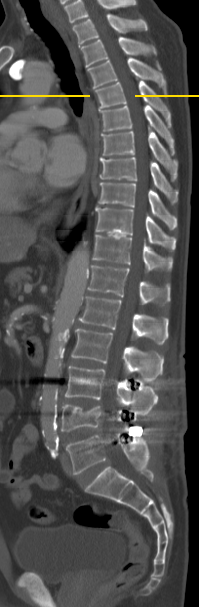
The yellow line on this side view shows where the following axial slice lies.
Level: T5.
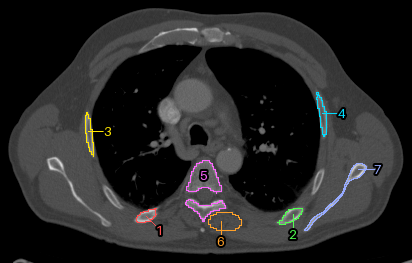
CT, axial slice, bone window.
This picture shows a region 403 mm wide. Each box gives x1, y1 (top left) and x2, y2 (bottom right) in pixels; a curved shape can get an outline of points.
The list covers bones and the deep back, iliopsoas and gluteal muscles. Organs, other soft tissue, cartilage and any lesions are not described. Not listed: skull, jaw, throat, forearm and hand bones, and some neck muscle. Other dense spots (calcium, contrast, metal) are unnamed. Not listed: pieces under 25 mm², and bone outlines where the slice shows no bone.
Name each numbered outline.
1: right 5th rib
2: left 5th rib
3: right 3rd rib
4: left 3rd rib
5: T5 vertebra
6: left deep back muscles
7: left scapula
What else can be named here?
Left 4th rib: x1=311 y1=169 x2=324 y2=193
Right 2nd rib: x1=139 y1=37 x2=159 y2=51
Right 4th rib: x1=103 y1=186 x2=122 y2=208
Sternum: x1=194 y1=28 x2=225 y2=43
Right scapula: outline 53,156 62,162 76,194 108,221 109,225 103,224 96,214 74,197 66,179 59,172 49,169 46,161
Right deep back muscles: x1=168 y1=209 x2=198 y2=230